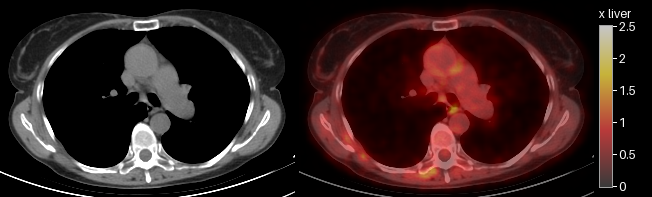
[18F]FDG PET/CT, axial view; left: CT; right: fused PET/CT.
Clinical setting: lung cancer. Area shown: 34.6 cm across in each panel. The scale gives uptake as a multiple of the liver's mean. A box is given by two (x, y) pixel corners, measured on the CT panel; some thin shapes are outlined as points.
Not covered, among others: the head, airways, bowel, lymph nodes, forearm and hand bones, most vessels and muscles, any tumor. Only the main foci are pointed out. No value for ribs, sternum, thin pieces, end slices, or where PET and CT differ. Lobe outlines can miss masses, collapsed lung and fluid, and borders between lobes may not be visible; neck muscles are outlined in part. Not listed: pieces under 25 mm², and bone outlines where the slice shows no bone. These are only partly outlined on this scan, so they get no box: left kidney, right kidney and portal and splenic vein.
Chest.
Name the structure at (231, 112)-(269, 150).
Left scapula.
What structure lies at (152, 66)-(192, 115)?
Pulmonary artery, about 0.8 x liver.
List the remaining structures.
Vertebrae (parts of two levels): outline (138, 125) (143, 125) (152, 132) (156, 141) (156, 154) (166, 160) (172, 169) (154, 164) (148, 168) (136, 166) (125, 173) (120, 172) (121, 167) (135, 155) (132, 132) and (145, 172)-(149, 181)
Aorta: (124, 45)-(157, 76) and (150, 113)-(169, 134); about 0.8 x liver
Right paraspinal muscles: (118, 169)-(143, 182)
Lower lobe of the right lung: (60, 104)-(145, 167); about 0.2 x liver
Right scapula: (21, 115)-(54, 151)
Sternum: (133, 19)-(158, 30)
Lower lobe of the left lung: (161, 108)-(245, 162); about 0.2 x liver
Left paraspinal muscles: (151, 168)-(177, 180)
Left ribs: (232, 53)-(243, 69) and (248, 76)-(254, 90) and (245, 103)-(252, 121) and (198, 143)-(232, 167) and (158, 145)-(162, 152)
Right ribs: (49, 49)-(62, 66) and (37, 84)-(42, 99) and (44, 117)-(54, 140) and (128, 148)-(132, 156) and (77, 163)-(116, 172)
Upper lobe of the left lung: (147, 27)-(249, 113); about 0.2 x liver
Upper lobe of the right lung: (44, 30)-(144, 139); about 0.2 x liver